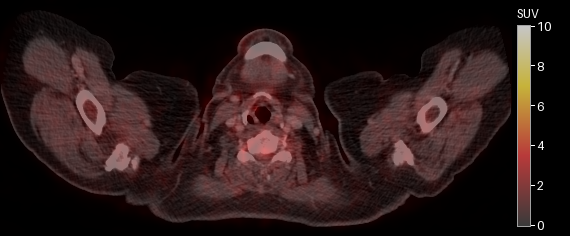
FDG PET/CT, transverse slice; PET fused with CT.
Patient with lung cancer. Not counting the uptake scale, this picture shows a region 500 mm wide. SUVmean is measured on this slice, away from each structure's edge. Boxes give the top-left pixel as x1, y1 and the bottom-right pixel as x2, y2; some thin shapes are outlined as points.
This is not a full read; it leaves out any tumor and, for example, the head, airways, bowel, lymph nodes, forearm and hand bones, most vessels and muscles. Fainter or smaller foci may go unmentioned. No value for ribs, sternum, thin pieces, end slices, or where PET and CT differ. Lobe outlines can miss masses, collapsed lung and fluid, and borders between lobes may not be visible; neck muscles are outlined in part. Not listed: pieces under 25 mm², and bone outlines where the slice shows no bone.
Level of the middle cervical spine.
On this slice:
- Left deep back muscles (part): x1=269 y1=164 x2=288 y2=187; SUVmean 1.1
- Right deep back muscles (part): x1=229 y1=165 x2=253 y2=183; SUVmean 1.0
- Right clavicle: x1=131 y1=157 x2=138 y2=168
- Left humerus: x1=416 y1=97 x2=446 y2=132; SUVmean 1.2
- Right humerus: x1=76 y1=89 x2=105 y2=135; SUVmean 1.4
- Left scapula: x1=393 y1=141 x2=413 y2=164
- Right scapula: x1=105 y1=144 x2=130 y2=170
- Cervical vertebrae (parts of two levels): x1=247 y1=132 x2=278 y2=152 and x1=281 y1=136 x2=286 y2=145 and x1=238 y1=150 x2=252 y2=160 and x1=273 y1=152 x2=291 y2=159 and x1=273 y1=156 x2=291 y2=162; SUVmean 1.8